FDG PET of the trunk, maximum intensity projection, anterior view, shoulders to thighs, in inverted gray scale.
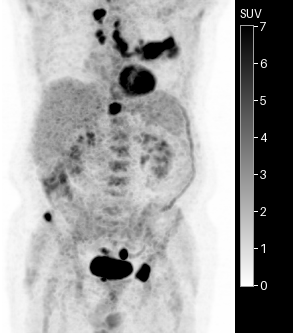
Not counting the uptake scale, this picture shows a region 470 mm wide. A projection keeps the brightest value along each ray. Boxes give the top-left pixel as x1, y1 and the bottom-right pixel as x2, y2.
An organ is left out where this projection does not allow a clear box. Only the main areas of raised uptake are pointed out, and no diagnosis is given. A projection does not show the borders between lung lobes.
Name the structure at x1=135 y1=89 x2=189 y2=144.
Spleen, projected value about SUV 2.6.
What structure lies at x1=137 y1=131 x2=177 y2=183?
Left kidney, peak SUV 5.4 in this picture.
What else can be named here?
Liver: x1=30 y1=77 x2=131 y2=171; projected value about SUV 2.7
Right kidney: x1=60 y1=128 x2=99 y2=180; peak SUV 5.9 in this picture
Heart: x1=85 y1=58 x2=156 y2=98; peak above SUV 7, the top of the scale
Urinary bladder: x1=87 y1=247 x2=133 y2=285; peak above SUV 7, the top of the scale
Increased uptake in the chest, left of the midline covers x1=110 y1=20 x2=179 y2=63 (peak above SUV 7, the top of the scale). There is a focus of increased uptake over the left hip bone (peak above SUV 7, the top of the scale), at x1=134 y1=262 x2=150 y2=282. There is a focus of increased uptake over the right clavicle (peak above SUV 7, the top of the scale), at x1=91 y1=7 x2=106 y2=24. There is a focus of increased uptake over the spine (peak above SUV 7, the top of the scale), at x1=106 y1=101 x2=122 y2=116. Focal uptake over the right hip bone, at x1=42 y1=212 x2=51 y2=222: peak above SUV 7, the top of the scale. Focal uptake in the chest, right of the midline, at x1=94 y1=28 x2=107 y2=45: peak above SUV 7, the top of the scale.
Further areas of uptake project over the abdomen or pelvis at x1=42 y1=180 x2=59 y2=194, x1=117 y1=247 x2=128 y2=259, x1=57 y1=170 x2=66 y2=185, x1=63 y1=185 x2=69 y2=195, x1=48 y1=175 x2=55 y2=183 and x1=99 y1=277 x2=107 y2=282; highest among them: peak above SUV 7, the top of the scale.